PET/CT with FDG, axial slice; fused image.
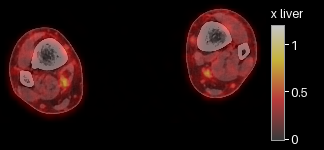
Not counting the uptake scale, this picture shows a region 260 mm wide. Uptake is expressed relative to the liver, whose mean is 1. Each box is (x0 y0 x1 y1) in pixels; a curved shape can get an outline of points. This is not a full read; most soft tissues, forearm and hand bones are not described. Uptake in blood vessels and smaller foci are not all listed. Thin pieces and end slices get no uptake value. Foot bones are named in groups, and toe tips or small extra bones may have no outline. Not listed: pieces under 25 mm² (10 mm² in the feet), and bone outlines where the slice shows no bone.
Lower legs.
The left fibula is at (238 42 250 58). Right fibula: (20 70 33 86). Left tibia, (197 21 231 50), about 0.1 x liver. Right tibia (31 37 67 70): about 0.1 x liver.